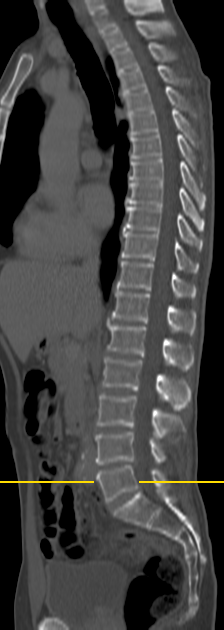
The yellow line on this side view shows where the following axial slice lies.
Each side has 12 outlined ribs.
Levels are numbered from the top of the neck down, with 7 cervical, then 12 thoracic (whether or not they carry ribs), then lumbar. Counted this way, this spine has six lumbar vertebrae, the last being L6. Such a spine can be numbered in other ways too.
Level: L6.
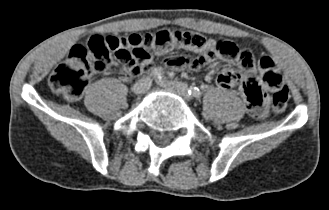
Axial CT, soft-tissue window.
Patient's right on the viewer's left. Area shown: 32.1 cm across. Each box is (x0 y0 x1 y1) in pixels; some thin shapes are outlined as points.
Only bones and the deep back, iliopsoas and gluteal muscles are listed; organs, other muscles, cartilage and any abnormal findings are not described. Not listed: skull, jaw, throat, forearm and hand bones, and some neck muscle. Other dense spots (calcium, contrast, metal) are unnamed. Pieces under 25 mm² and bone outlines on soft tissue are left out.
[{"structure": "L6 vertebra", "location": "(115 93 208 140) and outline 140,133 157,148 170,147 182,139 190,150 164,158 157,172 151,172 149,150 135,149"}, {"structure": "left ilium", "location": "outline 300,104 307,107 307,119 302,126 281,130 246,144 237,151 225,175 209,180 224,137 271,130 282,124"}, {"structure": "right ilium", "location": "outline 24,84 30,84 43,103 57,113 99,125 107,153 107,173 95,169 91,150 71,124 49,115 21,96"}, {"structure": "left deep back muscles", "location": "(163 159 207 187)"}, {"structure": "right deep back muscles", "location": "(112 145 148 183)"}, {"structure": "left gluteus medius", "location": "outline 286,130 291,133 285,143 265,155 235,166 235,157 248,145"}, {"structure": "right gluteus medius", "location": "outline 35,108 73,128 85,142 86,158 81,158 52,135 34,115"}, {"structure": "left psoas", "location": "(201 88 242 124)"}, {"structure": "left iliacus", "location": "(234 120 274 135)"}, {"structure": "right psoas", "location": "(84 79 127 116)"}, {"structure": "right iliacus", "location": "(47 100 88 119)"}]